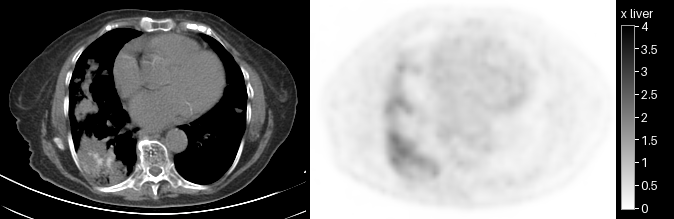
18F-FDG PET/CT, axial slice; left: CT; right: PET, darker meaning more uptake.
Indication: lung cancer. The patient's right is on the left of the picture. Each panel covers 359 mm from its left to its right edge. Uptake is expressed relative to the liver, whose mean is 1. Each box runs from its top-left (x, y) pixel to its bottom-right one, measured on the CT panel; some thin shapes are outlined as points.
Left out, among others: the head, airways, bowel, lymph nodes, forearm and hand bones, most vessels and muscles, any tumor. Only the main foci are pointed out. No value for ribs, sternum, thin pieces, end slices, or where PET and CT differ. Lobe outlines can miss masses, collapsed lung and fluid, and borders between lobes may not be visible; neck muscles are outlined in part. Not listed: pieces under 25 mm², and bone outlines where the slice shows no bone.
Thoracic level.
The left lower lobe is at (176, 100) to (245, 184), mean uptake 0.2 times the liver's. The left upper lobe is at outline (204, 35) (216, 40) (232, 56) (230, 60) (234, 67) (237, 70) (239, 67) (246, 91) (245, 102) (238, 99) (226, 107) (214, 108) (223, 98) (228, 85) (228, 74) (222, 58). Myocardium outline (197, 51) (208, 52) (217, 58) (223, 72) (223, 84) (217, 98) (208, 108) (190, 115) (187, 114) (187, 109) (203, 101) (212, 90) (216, 79) (215, 69) (206, 58) (195, 60) (180, 74) (175, 74) (170, 65): mean uptake 0.7 times the liver's. The left atrium is at (129, 86) to (185, 126), mean uptake 0.7 times the liver's. Right atrium (113, 46) to (139, 96): mean uptake 0.8 times the liver's. Left ventricle, (164, 59) to (215, 108), mean uptake 0.7 times the liver's. Right ventricle (139, 34) to (198, 64): mean uptake 0.7 times the liver's. Aorta, (165, 128) to (187, 153) and (141, 60) to (159, 81), mean uptake 0.7 times the liver's. The left deep back muscles are at (159, 183) to (187, 196). Right deep back muscles at (125, 184) to (151, 197). Right scapula at (55, 138) to (63, 148). Sternum at (146, 19) to (171, 30). The vertebrae (parts of two levels) are at (132, 141) to (178, 189) and (152, 184) to (157, 193), mean uptake 0.6 times the liver's. Right ribs at (105, 26) to (110, 31) and (72, 50) to (81, 63) and (66, 73) to (71, 85) and (64, 98) to (68, 116) and (68, 137) to (80, 169) and outline (136, 164) (138, 164) (141, 170) (130, 186) (115, 191) (103, 191) (97, 188) (102, 187) (103, 189) (115, 186) (128, 180) (135, 172). Left ribs at (206, 29) to (223, 45) and (242, 69) to (248, 79) and (247, 85) to (252, 98) and (246, 106) to (250, 122) and (228, 143) to (242, 173) and outline (171, 164) (173, 165) (174, 170) (183, 179) (204, 188) (186, 187) (182, 185) (175, 175) (167, 171).
There is a focus of increased uptake in the chest, right of the midline (peak uptake 2.1 times the liver's mean), at (78, 130) to (115, 166). There is a focus of increased uptake in the chest, right of the midline (peak uptake 1.6 times the liver's mean), at (77, 97) to (95, 112).